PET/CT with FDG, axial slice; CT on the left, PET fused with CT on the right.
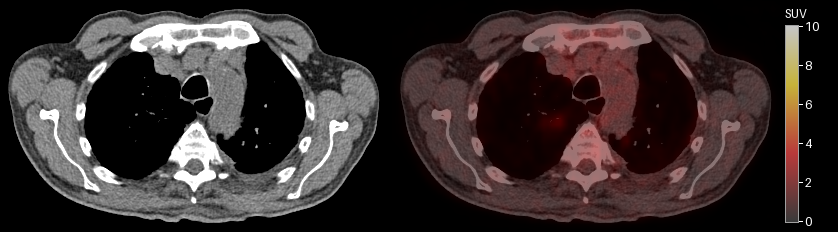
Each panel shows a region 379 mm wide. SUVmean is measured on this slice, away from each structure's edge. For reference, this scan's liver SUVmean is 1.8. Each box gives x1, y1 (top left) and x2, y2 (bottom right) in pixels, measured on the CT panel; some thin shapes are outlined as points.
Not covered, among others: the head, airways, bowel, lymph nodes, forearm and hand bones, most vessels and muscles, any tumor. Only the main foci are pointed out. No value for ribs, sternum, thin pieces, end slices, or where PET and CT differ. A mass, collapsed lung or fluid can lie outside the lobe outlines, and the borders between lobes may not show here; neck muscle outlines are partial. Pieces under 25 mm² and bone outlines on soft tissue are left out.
Thoracic level.
| Structure | Location | Uptake |
|---|---|---|
| upper lobe of the left lung | x1=218 y1=44 x2=305 y2=175 | mean SUV 0.5, well below the liver |
| upper lobe of the right lung | x1=86 y1=53 x2=194 y2=178 | mean SUV 0.5, well below the liver |
| aorta | x1=210 y1=71 x2=243 y2=130 | mean SUV 1.4, below the liver |
| left paraspinal muscles | x1=198 y1=181 x2=231 y2=201 | mean SUV 0.7 |
| right paraspinal muscles | x1=157 y1=181 x2=188 y2=201 | mean SUV 0.8 |
| left scapula | outline 332,120 345,121 347,126 333,134 328,156 304,180 299,195 288,197 327,152 330,143 329,124 | - |
| right scapula | outline 52,109 58,112 56,131 66,153 80,166 98,190 84,185 80,170 66,157 56,141 54,122 40,116 41,110 | - |
| sternum | x1=160 y1=21 x2=230 y2=51 | - |
| vertebrae (parts of two levels) | x1=180 y1=123 x2=212 y2=146 and x1=175 y1=146 x2=214 y2=189 | mean SUV 1.7 |
| right ribs | x1=130 y1=30 x2=149 y2=50 and x1=87 y1=64 x2=105 y2=81 and x1=77 y1=104 x2=85 y2=119 and x1=80 y1=137 x2=89 y2=155 and x1=169 y1=149 x2=174 y2=160 and x1=95 y1=167 x2=120 y2=184 | - |
| left ribs | x1=243 y1=22 x2=259 y2=44 and x1=283 y1=56 x2=299 y2=76 and x1=306 y1=102 x2=313 y2=119 and x1=300 y1=137 x2=310 y2=152 and x1=214 y1=150 x2=222 y2=163 and x1=278 y1=167 x2=294 y2=183 | - |